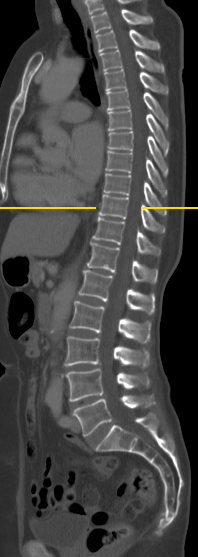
The yellow line on this side view shows where the following axial slice lies.
The line runs through the body of T10.
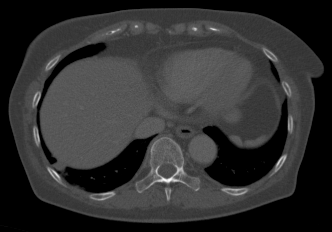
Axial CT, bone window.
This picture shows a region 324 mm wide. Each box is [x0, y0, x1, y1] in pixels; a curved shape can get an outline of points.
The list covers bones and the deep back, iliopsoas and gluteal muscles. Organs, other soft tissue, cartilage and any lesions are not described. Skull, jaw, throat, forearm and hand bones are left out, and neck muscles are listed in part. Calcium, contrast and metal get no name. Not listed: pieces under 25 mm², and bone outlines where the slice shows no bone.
[{"structure": "part of T9", "location": "[165, 188, 171, 199]"}, {"structure": "T10 vertebra", "location": "[136, 137, 198, 192]"}, {"structure": "left 6th rib", "location": "[262, 48, 277, 61]"}, {"structure": "left 7th rib", "location": "[282, 82, 291, 96]"}, {"structure": "left 8th rib", "location": "[289, 116, 292, 133]"}, {"structure": "left 9th rib", "location": "[270, 154, 286, 175]"}, {"structure": "left 10th rib", "location": "[222, 188, 248, 195]"}, {"structure": "right 6th rib", "location": "[45, 56, 60, 70]"}, {"structure": "right 7th rib", "location": "[33, 91, 40, 107]"}, {"structure": "right 8th rib", "location": "[33, 126, 40, 145]"}, {"structure": "right 9th rib", "location": "[47, 168, 64, 186]"}, {"structure": "right 10th rib", "location": "[90, 191, 114, 199]"}, {"structure": "left deep back muscles", "location": "[172, 187, 221, 207]"}, {"structure": "right deep back muscles", "location": "[118, 187, 163, 206]"}]